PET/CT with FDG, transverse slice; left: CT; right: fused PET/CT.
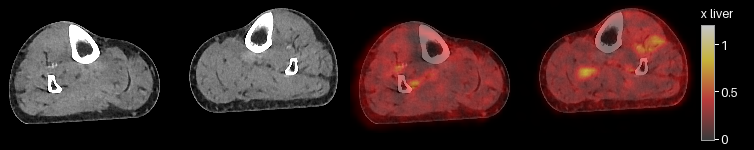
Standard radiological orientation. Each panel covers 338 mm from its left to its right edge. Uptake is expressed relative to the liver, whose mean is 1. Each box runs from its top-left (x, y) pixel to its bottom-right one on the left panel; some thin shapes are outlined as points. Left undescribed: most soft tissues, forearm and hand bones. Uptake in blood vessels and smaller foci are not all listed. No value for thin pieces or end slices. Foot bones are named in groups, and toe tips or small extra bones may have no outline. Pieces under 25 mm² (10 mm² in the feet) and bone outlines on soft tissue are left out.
Lower legs.
| Structure | Location | Uptake |
|---|---|---|
| left fibula | (285, 57) to (298, 75) | - |
| right fibula | (47, 74) to (62, 92) | - |
| left tibia | (245, 11) to (274, 52) | mean uptake 0.1 times the liver's |
| right tibia | (69, 23) to (98, 64) | mean uptake 0.2 times the liver's |